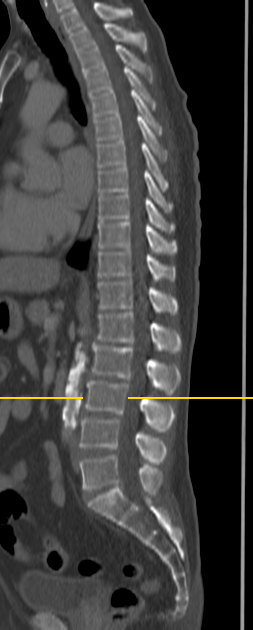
The yellow line on this side view shows where the following axial slice lies.
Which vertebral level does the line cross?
The line runs through the body of L3.
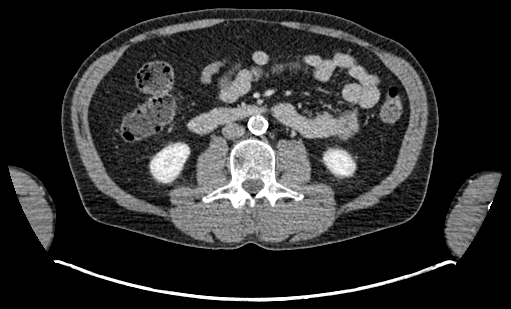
CT, axial slice, soft-tissue window.
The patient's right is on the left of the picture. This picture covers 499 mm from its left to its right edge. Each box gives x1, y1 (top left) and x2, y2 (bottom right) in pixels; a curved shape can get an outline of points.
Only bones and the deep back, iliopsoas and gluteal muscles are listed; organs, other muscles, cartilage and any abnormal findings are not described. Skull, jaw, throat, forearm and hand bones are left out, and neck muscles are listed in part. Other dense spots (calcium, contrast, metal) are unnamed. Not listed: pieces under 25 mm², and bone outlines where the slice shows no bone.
L3 vertebra: outline 248,140 271,147 274,180 302,195 300,199 280,196 272,203 263,194 257,197 266,184 259,177 248,177 240,181 240,188 250,195 253,203 245,196 237,200 236,206 225,196 204,202 204,197 231,183 232,149 241,141. Left deep back muscles at x1=258 y1=197 x2=330 y2=239. Right deep back muscles: x1=175 y1=201 x2=247 y2=240. Left psoas: x1=278 y1=141 x2=308 y2=185. The right psoas is at x1=197 y1=140 x2=227 y2=186.